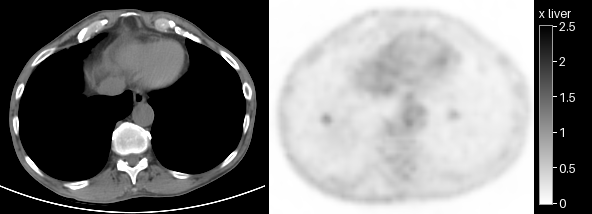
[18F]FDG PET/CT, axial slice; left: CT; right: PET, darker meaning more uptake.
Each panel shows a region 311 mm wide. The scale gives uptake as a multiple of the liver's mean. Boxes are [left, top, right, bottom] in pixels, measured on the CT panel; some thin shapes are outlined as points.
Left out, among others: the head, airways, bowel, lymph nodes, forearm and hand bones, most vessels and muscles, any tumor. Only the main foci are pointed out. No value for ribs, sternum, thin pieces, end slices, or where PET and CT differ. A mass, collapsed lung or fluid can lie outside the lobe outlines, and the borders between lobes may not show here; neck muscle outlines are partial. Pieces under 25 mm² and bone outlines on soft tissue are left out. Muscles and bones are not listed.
The slice passes through the chest.
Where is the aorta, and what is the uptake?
At [132, 103, 154, 126]; mean uptake 0.8 times the liver's.
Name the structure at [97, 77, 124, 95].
Inferior vena cava, mean uptake 0.8 times the liver's.
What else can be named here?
Left ventricle: [158, 46, 182, 76]; mean uptake 0.8 times the liver's
Myocardium: [142, 41, 187, 87]
Right lower lobe: [19, 59, 131, 180]; mean uptake 0.3 times the liver's
Left upper lobe: [186, 39, 217, 66]
Right ventricle: [119, 40, 169, 74]; mean uptake 0.6 times the liver's
Left lower lobe: [149, 55, 245, 172]; mean uptake 0.2 times the liver's